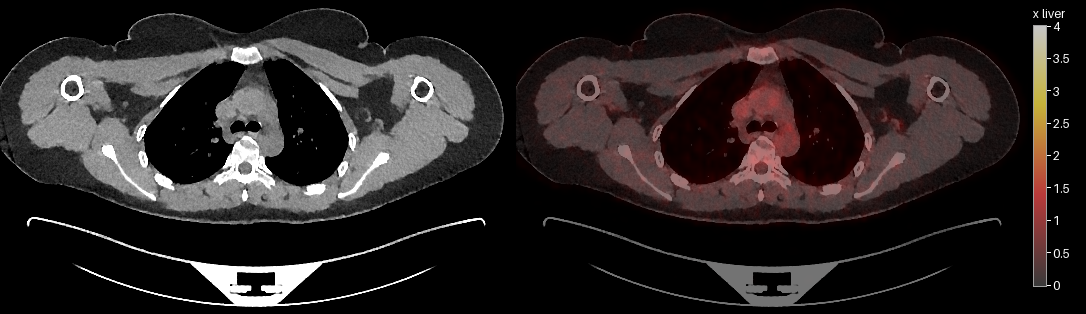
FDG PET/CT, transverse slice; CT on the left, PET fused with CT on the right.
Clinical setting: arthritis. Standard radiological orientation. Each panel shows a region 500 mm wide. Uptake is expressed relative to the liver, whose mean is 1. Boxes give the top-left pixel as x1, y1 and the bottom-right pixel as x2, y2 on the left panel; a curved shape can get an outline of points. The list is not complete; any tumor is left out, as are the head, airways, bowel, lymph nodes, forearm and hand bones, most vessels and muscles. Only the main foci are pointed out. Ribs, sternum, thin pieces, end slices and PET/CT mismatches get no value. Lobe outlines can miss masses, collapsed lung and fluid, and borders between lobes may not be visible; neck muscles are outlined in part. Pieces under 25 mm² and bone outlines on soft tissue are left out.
The slice passes through the chest.
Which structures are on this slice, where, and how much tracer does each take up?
| Structure | Location | Uptake |
|---|---|---|
| left lower lobe | x1=265 y1=154 x2=334 y2=185 | mean uptake 0.2 times the liver's |
| left upper lobe | x1=264 y1=59 x2=349 y2=169 | mean uptake 0.2 times the liver's |
| right upper lobe | x1=144 y1=61 x2=243 y2=182 | mean uptake 0.2 times the liver's |
| aorta | x1=235 y1=88 x2=263 y2=112 and x1=259 y1=131 x2=283 y2=156 | mean uptake 0.7 times the liver's |
| left deep back muscles | x1=249 y1=183 x2=280 y2=202 | mean uptake 0.4 times the liver's |
| right deep back muscles | x1=209 y1=180 x2=240 y2=201 | mean uptake 0.3 times the liver's |
| left humerus | x1=411 y1=76 x2=433 y2=101 | mean uptake 0.2 times the liver's |
| right humerus | x1=60 y1=74 x2=82 y2=99 | mean uptake 0.2 times the liver's |
| left scapula | outline 381,154 387,154 387,161 383,166 371,170 355,192 346,196 339,196 341,193 347,193 352,190 | - |
| right scapula | outline 106,145 109,145 114,151 115,159 125,175 141,190 151,193 154,199 144,195 131,182 127,181 120,168 104,155 103,147 | - |
| sternum | x1=232 y1=48 x2=260 y2=63 | - |
| vertebrae (parts of two levels) | x1=221 y1=139 x2=271 y2=185 and x1=242 y1=193 x2=246 y2=201 | mean uptake 0.8 times the liver's |
| right ribs | x1=160 y1=86 x2=179 y2=107 and x1=137 y1=125 x2=145 y2=141 and x1=138 y1=151 x2=146 y2=167 and x1=223 y1=157 x2=230 y2=168 and x1=155 y1=174 x2=173 y2=188 | - |
| left ribs | x1=320 y1=83 x2=340 y2=110 and x1=349 y1=134 x2=354 y2=150 and x1=259 y1=157 x2=270 y2=174 and x1=338 y1=162 x2=347 y2=176 and x1=304 y1=185 x2=323 y2=194 | - |